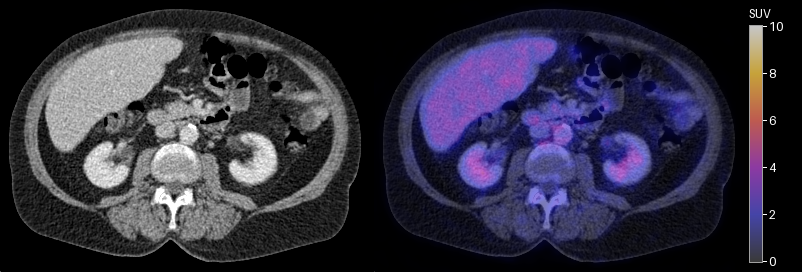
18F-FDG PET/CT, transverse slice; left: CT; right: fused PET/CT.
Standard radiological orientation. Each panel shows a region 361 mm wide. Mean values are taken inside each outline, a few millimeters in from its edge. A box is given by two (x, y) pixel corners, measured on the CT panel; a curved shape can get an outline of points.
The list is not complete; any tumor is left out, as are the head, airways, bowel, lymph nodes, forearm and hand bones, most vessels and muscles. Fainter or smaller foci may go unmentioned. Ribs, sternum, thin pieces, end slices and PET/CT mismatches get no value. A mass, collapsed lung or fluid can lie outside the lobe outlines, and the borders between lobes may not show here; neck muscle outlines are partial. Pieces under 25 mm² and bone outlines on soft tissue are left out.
The slice passes through the abdomen.
| Structure | Location | Uptake |
|---|---|---|
| left kidney | (230, 133)-(276, 184) | mean SUV 2.6, similar to the liver |
| right kidney | (83, 142)-(129, 187) | mean SUV 3.1, similar to the liver |
| liver | (45, 37)-(181, 152) | mean SUV 2.8 |
| pancreas | (165, 100)-(195, 118) | mean SUV 2.2, below the liver |
| aorta | (179, 123)-(198, 142) | mean SUV 2.6, similar to the liver |
| IVC | (156, 122)-(175, 136) | - |
| left paraspinal muscles | (180, 200)-(235, 238) | mean SUV 0.8 |
| right paraspinal muscles | (111, 200)-(166, 236) | mean SUV 0.9 |
| left psoas muscle | (202, 154)-(219, 190) | mean SUV 1.2 |
| right psoas muscle | (133, 149)-(150, 187) | mean SUV 0.9 |
| vertebrae (parts of two levels) | (154, 143)-(195, 162) and (151, 186)-(163, 204) and (185, 188)-(193, 204) and outline (164, 193) (169, 196) (170, 201) (173, 203) (182, 196) (186, 196) (187, 199) (187, 204) (176, 206) (173, 214) (175, 227) (170, 227) (170, 206) (166, 202) (159, 202) (160, 196) | - |